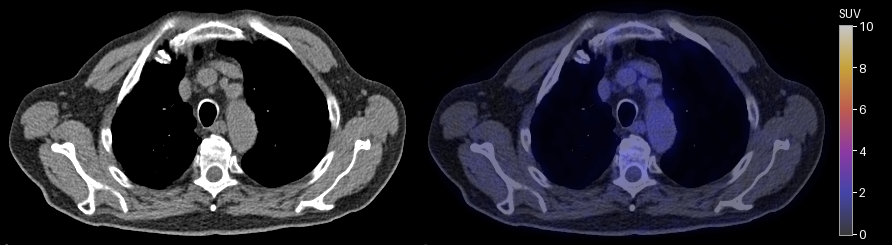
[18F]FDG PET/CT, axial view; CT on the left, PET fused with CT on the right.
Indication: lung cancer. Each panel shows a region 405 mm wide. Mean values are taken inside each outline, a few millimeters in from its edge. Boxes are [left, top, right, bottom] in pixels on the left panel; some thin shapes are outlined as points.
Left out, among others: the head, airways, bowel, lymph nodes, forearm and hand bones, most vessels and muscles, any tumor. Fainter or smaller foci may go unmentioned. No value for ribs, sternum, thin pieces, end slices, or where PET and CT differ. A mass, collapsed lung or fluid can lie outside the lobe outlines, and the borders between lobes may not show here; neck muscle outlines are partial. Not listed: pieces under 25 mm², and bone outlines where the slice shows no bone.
The slice passes through the chest.
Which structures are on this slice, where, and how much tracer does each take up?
| Structure | Location | Uptake |
|---|---|---|
| upper lobe of the left lung | [218, 42, 328, 185] | mean SUV 0.3 |
| upper lobe of the right lung | [112, 62, 200, 188] | mean SUV 0.3 |
| aorta | [227, 102, 256, 151] | mean SUV 1.5 |
| left paraspinal muscles | [218, 187, 249, 208] | mean SUV 0.6 |
| right paraspinal muscles | [177, 187, 209, 208] | mean SUV 0.6 |
| left scapula | outline 358,140 367,140 370,145 357,152 350,169 323,197 323,201 331,207 320,209 305,206 297,211 301,201 319,196 349,166 | - |
| right scapula | outline 66,142 73,145 77,161 89,176 113,188 123,198 125,210 119,198 115,200 115,192 100,188 94,191 94,210 91,213 79,207 89,195 88,187 71,160 52,149 53,144 | mean SUV 0.8 |
| sternum | [184, 21, 242, 41] | - |
| vertebrae (parts of two levels) | [202, 135, 229, 150] and [193, 149, 239, 195] | mean SUV 1.4 |
| right ribs | outline 152,41 136,83 118,103 124,81 144,49 and [103, 130, 111, 151] and [110, 167, 131, 186] | - |
| left ribs | [259, 27, 294, 52] and [327, 96, 339, 128] and [309, 152, 333, 183] and [230, 156, 241, 172] | - |